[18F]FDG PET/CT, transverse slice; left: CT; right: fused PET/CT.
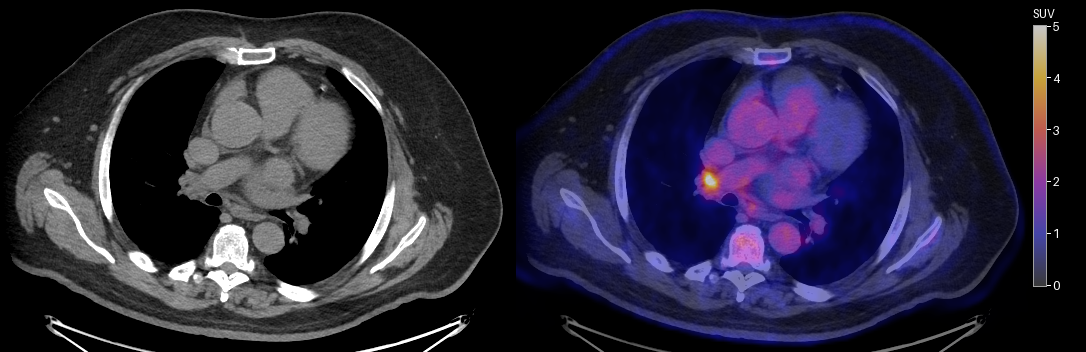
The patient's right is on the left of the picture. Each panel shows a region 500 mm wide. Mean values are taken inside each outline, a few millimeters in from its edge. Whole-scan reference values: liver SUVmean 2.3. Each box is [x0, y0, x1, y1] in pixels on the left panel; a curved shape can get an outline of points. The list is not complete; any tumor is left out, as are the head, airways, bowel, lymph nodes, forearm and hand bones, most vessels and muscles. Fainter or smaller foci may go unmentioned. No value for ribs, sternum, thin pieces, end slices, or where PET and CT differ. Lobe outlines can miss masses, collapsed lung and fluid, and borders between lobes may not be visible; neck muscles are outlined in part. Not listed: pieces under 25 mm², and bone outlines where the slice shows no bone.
The slice passes through the chest.
The left lower lobe is at [264, 222, 368, 285], SUVmean about 0.6, well below the liver. Right lower lobe [132, 203, 219, 262]: SUVmean about 0.6, well below the liver. The left upper lobe is at [298, 69, 387, 235], SUVmean about 0.6, well below the liver. Right upper lobe, [109, 59, 223, 238], SUVmean about 0.5, well below the liver. Myocardium, [291, 101, 349, 169], SUVmean about 1.0, below the liver. The left atrium is at [249, 162, 288, 187]. The left ventricle is at [317, 127, 327, 142]. Right ventricle, [255, 70, 313, 124], SUVmean about 1.4, below the liver. Aorta [212, 102, 260, 147] and [252, 222, 283, 253]: SUVmean about 1.9, below the liver. The pulmonary artery is at [196, 159, 241, 188] and [266, 120, 285, 134] and [299, 222, 307, 230], SUVmean about 1.8, below the liver. Left deep back muscles [231, 285, 271, 308]: SUVmean about 0.8. The right deep back muscles are at [177, 281, 218, 301], SUVmean about 0.7. The left scapula is at outline 422,217 425,222 414,240 382,267 371,271 397,247. The right scapula is at outline 46,189 58,193 68,203 85,235 95,245 107,251 113,261 86,241 67,211 48,201, SUVmean about 0.7. Sternum at [236, 48, 275, 64]. The vertebrae (parts of two levels) are at [212, 226, 247, 268] and [205, 272, 248, 290] and [194, 273, 202, 282] and [220, 293, 227, 301], SUVmean about 1.9. Right ribs: [100, 136, 111, 221] and [131, 254, 156, 272] and [169, 262, 195, 280]. Left ribs: outline 346,71 356,77 368,89 380,105 381,113 352,84 345,73 and outline 391,192 391,210 383,234 369,255 359,263 363,247 and [277, 282, 309, 299].
There is a focus of increased uptake in the chest, right of the midline, next to the pulmonary artery (peak over SUV 5, where the scale ends), at [187, 170, 199, 186].